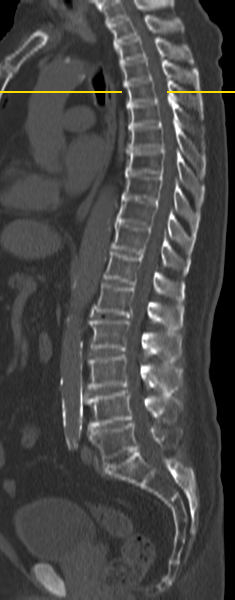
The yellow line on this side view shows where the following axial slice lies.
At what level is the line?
The line crosses the T5 vertebral body.
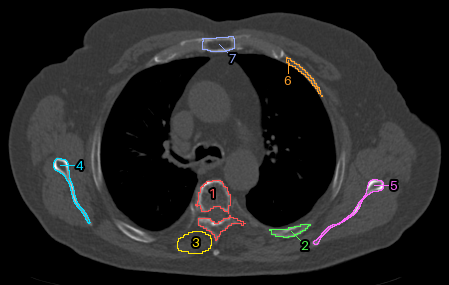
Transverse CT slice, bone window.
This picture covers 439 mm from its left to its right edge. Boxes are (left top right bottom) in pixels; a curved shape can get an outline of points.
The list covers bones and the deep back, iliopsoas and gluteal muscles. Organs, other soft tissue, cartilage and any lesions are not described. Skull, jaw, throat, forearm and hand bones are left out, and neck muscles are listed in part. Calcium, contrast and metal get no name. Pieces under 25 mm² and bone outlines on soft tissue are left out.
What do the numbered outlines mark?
1: T5
2: left rib 5
3: right paraspinal muscles
4: right scapula
5: left scapula
6: left rib 3
7: sternum
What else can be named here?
Left rib 4: (332 152 344 199)
Right rib 4: (92 129 100 190)
Right rib 5: outline 118,221 128,224 138,231 145,232 154,240 144,242 143,240 134,239 121,230
Left paraspinal muscles: (221 227 259 251)